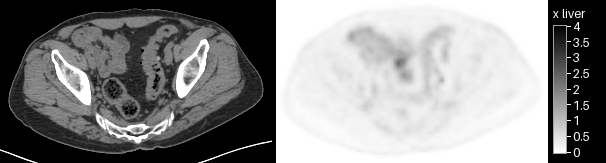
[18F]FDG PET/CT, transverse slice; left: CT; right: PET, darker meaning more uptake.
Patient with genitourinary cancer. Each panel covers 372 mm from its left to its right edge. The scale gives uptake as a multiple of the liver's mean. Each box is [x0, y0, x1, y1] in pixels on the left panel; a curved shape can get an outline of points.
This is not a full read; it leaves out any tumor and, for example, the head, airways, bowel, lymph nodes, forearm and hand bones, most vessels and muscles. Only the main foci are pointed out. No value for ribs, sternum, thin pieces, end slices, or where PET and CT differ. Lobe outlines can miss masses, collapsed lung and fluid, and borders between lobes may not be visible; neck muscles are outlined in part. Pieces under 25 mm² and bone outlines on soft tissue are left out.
The slice passes through the pelvis.
[{"structure": "left iliac artery", "location": "[165, 41, 173, 51]"}, {"structure": "right iliac artery", "location": "[85, 51, 89, 57]"}, {"structure": "left iliac vein", "location": "[165, 50, 171, 64]"}, {"structure": "right iliac vein", "location": "[88, 56, 96, 68]"}, {"structure": "left gluteus maximus", "location": "outline 229,91 234,91 235,96 222,106 179,132 166,134 167,128 191,110", "uptake": "mean uptake 0.2 times the liver's"}, {"structure": "right gluteus maximus", "location": "outline 35,105 46,105 85,120 102,128 111,138 109,141 101,141 72,131 37,111", "uptake": "mean uptake 0.2 times the liver's"}, {"structure": "left gluteus medius", "location": "outline 222,44 229,45 233,50 238,74 235,83 210,98 187,104 188,100 217,72 219,45", "uptake": "mean uptake 0.2 times the liver's"}, {"structure": "right gluteus medius", "location": "outline 31,60 39,63 46,83 76,104 81,109 80,112 69,110 57,103 38,102 28,96 25,91 26,66", "uptake": "mean uptake 0.2 times the liver's"}, {"structure": "left gluteus minimus", "location": "outline 213,43 218,44 218,50 212,73 200,86 194,88 196,81 206,68", "uptake": "mean uptake 0.2 times the liver's"}, {"structure": "right gluteus minimus", "location": "outline 43,54 50,59 54,74 73,94 73,97 59,90 47,78 41,62", "uptake": "mean uptake 0.2 times the liver's"}, {"structure": "left iliopsoas", "location": "[172, 28, 209, 59]", "uptake": "mean uptake 0.2 times the liver's"}, {"structure": "right iliopsoas", "location": "[49, 42, 85, 68]", "uptake": "mean uptake 0.3 times the liver's"}, {"structure": "left ilium", "location": "[177, 40, 209, 97] and [169, 113, 172, 123]", "uptake": "mean uptake 0.4 times the liver's"}, {"structure": "right ilium", "location": "[52, 50, 90, 104] and [97, 114, 103, 124]", "uptake": "mean uptake 0.4 times the liver's"}, {"structure": "sacrum", "location": "[105, 120, 167, 142]", "uptake": "mean uptake 0.4 times the liver's"}]
Further areas of uptake in the abdomen or pelvis: [121, 61, 124, 65]; peak uptake 2.3 times the liver's mean.